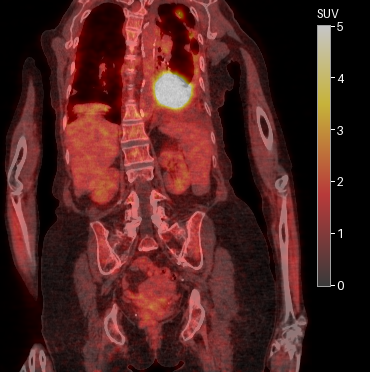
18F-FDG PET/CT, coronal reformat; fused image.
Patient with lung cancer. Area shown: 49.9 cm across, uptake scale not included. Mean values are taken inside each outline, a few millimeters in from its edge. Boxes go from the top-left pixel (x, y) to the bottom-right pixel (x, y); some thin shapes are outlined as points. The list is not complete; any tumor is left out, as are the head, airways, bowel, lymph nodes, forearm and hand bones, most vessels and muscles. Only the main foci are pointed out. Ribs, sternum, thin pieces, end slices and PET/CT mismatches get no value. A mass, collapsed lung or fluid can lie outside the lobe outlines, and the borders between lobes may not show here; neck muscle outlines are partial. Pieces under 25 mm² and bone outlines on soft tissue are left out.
The plane lies in the back part of the trunk.
Outlined structures:
- Left kidney: (158, 149) to (189, 193); SUVmean about 1.9, similar to the liver
- Right kidney: (91, 168) to (118, 203); SUVmean about 2.1, similar to the liver
- Liver: (66, 114) to (117, 196); SUVmean about 1.9
- Left lower lobe: (161, 23) to (188, 71)
- Right lower lobe: (69, 23) to (125, 122); SUVmean about 0.6, well below the liver
- Left upper lobe: (158, 4) to (186, 29) and (182, 6) to (194, 26) and (181, 34) to (187, 45) and (192, 41) to (198, 48)
- Right upper lobe: (79, 3) to (123, 57); SUVmean about 0.5, well below the liver
- Spleen: (158, 121) to (210, 195); SUVmean about 1.7, similar to the liver
- Myocardium: (160, 80) to (187, 100); peak over SUV 5, where the scale ends
- Aorta: (140, 21) to (157, 118); SUVmean about 1.6, below the liver
- Pulmonary artery: (165, 44) to (170, 53)
- Left gluteus maximus: (210, 246) to (235, 369); SUVmean about 0.7
- Right gluteus maximus: (74, 253) to (105, 371); SUVmean about 0.6
- Left gluteus medius: (202, 219) to (217, 268); SUVmean about 0.7
- Right gluteus medius: (86, 229) to (97, 275); SUVmean about 0.8
- Left psoas: (155, 163) to (162, 185)
- Right psoas: (119, 166) to (123, 182)
- Left ilium: (180, 211) to (204, 269); SUVmean about 1.5
- Left hip bone: (181, 289) to (203, 340); SUVmean about 1.3
- Right ilium: (90, 221) to (118, 273); SUVmean about 1.5
- Right ischium: (104, 304) to (123, 344); SUVmean about 1.0
- Sacrum: (157, 222) to (185, 260) and (112, 228) to (135, 265) and (138, 235) to (157, 250); SUVmean about 1.2
- Left humerus: (256, 106) to (271, 150) and (275, 174) to (287, 189); SUVmean about 0.6
- Right humerus: (7, 136) to (25, 190); SUVmean about 0.6
- Left scapula: outline (190, 0) (196, 0) (204, 3) (208, 0) (215, 0) (207, 7) (209, 13) (209, 29) (212, 32) (215, 32) (213, 38) (207, 37) (208, 16) (204, 6) (201, 3)
- Right scapula: outline (80, 0) (87, 0) (87, 2) (84, 4) (79, 13) (73, 20) (71, 29) (72, 43) (69, 47) (66, 47) (65, 43) (69, 40) (71, 35) (70, 32) (71, 23) (74, 16) (79, 12) (82, 7) (82, 3) (80, 2)
- Vertebrae (parts of 12 levels): (117, 0) to (132, 3) and (136, 0) to (145, 14) and (126, 14) to (142, 31) and (126, 29) to (140, 43) and (127, 44) to (135, 49) and (127, 54) to (133, 56) and (127, 58) to (133, 60) and (129, 99) to (133, 101) and (122, 104) to (140, 120) and (121, 123) to (147, 141) and (122, 144) to (153, 165) and (127, 166) to (152, 180) and (150, 190) to (165, 212) and (124, 191) to (138, 217) and (117, 199) to (121, 203) and (151, 206) to (167, 225) and (124, 209) to (130, 220) and (129, 216) to (140, 228); SUVmean about 1.9
- Right ribs: (123, 7) to (126, 15) and (80, 9) to (89, 21) and (73, 37) to (78, 47) and (70, 61) to (74, 73) and (66, 85) to (70, 98) and (63, 116) to (65, 129) and (65, 149) to (67, 163)
- Left ribs: (147, 0) to (152, 3) and (190, 7) to (198, 20) and (197, 34) to (201, 43) and (200, 57) to (203, 70) and (200, 78) to (203, 88) and (204, 103) to (210, 115) and (211, 132) to (213, 142) and (213, 155) to (215, 165)
A focus of increased uptake lies in the chest, left of the midline, at (157, 104) to (176, 110); peak SUV 3.8 in this picture. Focal uptake in the left lung field, in or next to the left upper lobe, at (177, 11) to (182, 17): peak SUV 3.2 in this picture.